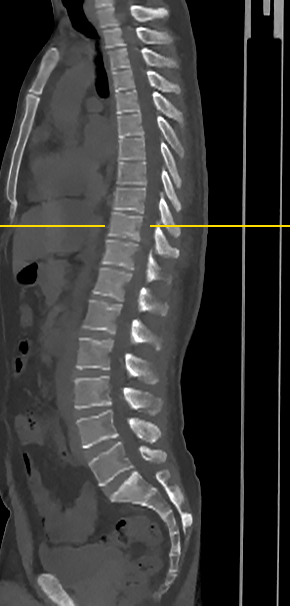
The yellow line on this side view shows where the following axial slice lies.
The slice is at T10.
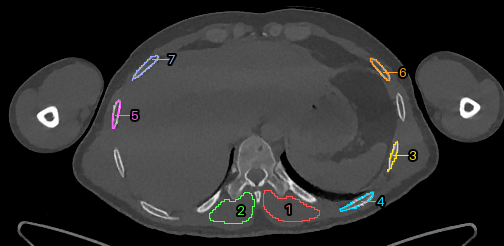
Transverse CT slice, bone window.
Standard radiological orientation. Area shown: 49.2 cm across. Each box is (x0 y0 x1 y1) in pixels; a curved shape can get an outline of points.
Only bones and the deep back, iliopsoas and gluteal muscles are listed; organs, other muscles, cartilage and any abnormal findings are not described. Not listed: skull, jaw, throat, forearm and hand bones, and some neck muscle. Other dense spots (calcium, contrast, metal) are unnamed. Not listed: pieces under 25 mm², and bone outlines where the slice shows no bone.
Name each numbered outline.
1: left paraspinal muscles
2: right paraspinal muscles
3: left rib 8
4: left rib 9
5: right rib 7
6: left rib 6
7: right rib 6
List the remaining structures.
Part of T9: (256 192 260 206)
T10: (228 137 286 199)
Left rib 7: (397 93 405 120)
Left rib 10: outline 278,163 296,185 317,201 304,200 287,189 275,171
Right rib 8: (113 149 123 177)
Right rib 9: (141 201 179 218)
Right rib 10: (196 182 231 212) and (232 167 236 173)
Left humerus: (459 97 481 119)
Right humerus: (36 106 58 128)